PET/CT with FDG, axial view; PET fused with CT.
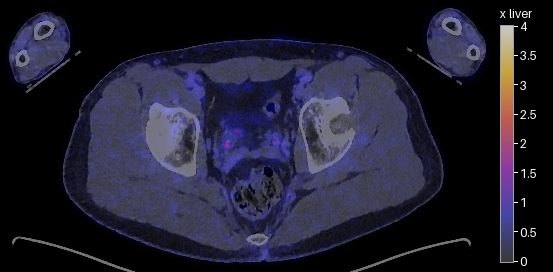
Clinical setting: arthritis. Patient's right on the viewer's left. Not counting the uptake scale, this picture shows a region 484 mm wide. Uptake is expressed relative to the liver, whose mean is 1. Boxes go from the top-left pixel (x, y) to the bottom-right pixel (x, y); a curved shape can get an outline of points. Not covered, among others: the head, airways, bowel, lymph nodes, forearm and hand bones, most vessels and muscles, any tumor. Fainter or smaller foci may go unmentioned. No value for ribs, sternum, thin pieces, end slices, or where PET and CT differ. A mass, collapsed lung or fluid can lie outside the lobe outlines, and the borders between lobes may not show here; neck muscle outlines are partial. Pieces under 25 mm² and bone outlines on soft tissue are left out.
Pelvis.
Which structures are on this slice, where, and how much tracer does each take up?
[{"structure": "left external iliac or femoral artery", "location": "(302, 72) to (312, 82)"}, {"structure": "right external iliac or femoral artery", "location": "(185, 78) to (195, 87)"}, {"structure": "left external iliac or femoral vein", "location": "(295, 81) to (304, 97)"}, {"structure": "right external iliac or femoral vein", "location": "(193, 86) to (204, 97)"}, {"structure": "left gluteus maximus", "location": "(281, 151) to (420, 240)", "uptake": "about 0.2 x liver"}, {"structure": "right gluteus maximus", "location": "(91, 163) to (237, 248)", "uptake": "about 0.2 x liver"}, {"structure": "left gluteus medius", "location": "(352, 84) to (407, 171)", "uptake": "about 0.2 x liver"}, {"structure": "right gluteus medius", "location": "(91, 95) to (140, 176)", "uptake": "about 0.3 x liver"}, {"structure": "left gluteus minimus", "location": "outline (364, 108) (372, 117) (371, 136) (361, 153) (341, 167) (339, 164) (347, 156) (358, 134) (359, 118)", "uptake": "about 0.4 x liver"}, {"structure": "right gluteus minimus", "location": "outline (130, 103) (133, 104) (144, 145) (160, 167) (142, 159) (128, 142) (124, 120)", "uptake": "about 0.3 x liver"}, {"structure": "left iliopsoas muscle", "location": "(307, 62) to (354, 96)", "uptake": "about 0.3 x liver"}, {"structure": "right iliopsoas muscle", "location": "(142, 71) to (194, 107)", "uptake": "about 0.3 x liver"}, {"structure": "left iliac bone and acetabulum", "location": "(299, 96) to (354, 173)", "uptake": "about 0.2 x liver"}, {"structure": "right iliac bone and acetabulum", "location": "(146, 103) to (199, 176)", "uptake": "about 0.2 x liver"}, {"structure": "coccyx or lowest sacrum", "location": "(249, 234) to (265, 244)"}]